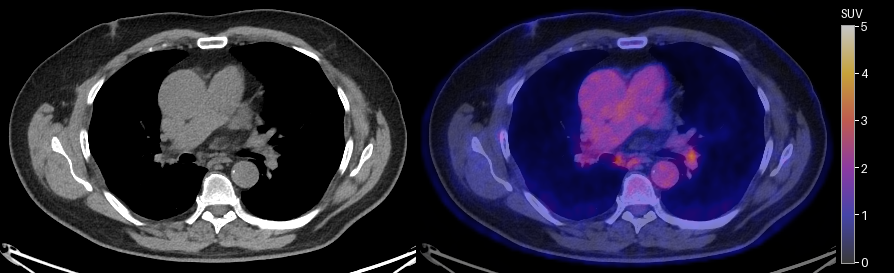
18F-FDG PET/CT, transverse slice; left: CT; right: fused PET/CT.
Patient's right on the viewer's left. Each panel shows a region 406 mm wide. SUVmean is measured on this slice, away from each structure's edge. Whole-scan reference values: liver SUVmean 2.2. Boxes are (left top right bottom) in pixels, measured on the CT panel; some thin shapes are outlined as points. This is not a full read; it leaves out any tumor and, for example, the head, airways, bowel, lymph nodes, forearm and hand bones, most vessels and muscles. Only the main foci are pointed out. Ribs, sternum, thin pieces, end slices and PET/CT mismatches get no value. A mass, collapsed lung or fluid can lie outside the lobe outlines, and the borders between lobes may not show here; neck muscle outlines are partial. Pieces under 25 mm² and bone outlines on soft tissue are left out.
Chest.
Anatomy and uptake:
- Left lower lobe: (242 154 335 219); SUVmean 0.8, well below the liver
- Right lower lobe: (146 163 206 219); SUVmean 0.8, well below the liver
- Left upper lobe: (232 43 345 170); SUVmean 0.6, well below the liver
- Right upper lobe: (89 51 185 216); SUVmean 0.6, well below the liver
- Aorta: (161 71 203 116) and (232 160 258 187); SUVmean 2.0, similar to the liver
- Pulmonary artery: (174 69 241 149) and (269 157 275 165); SUVmean 2.0, similar to the liver
- Left deep back muscles: (222 222 262 244); SUVmean 0.7
- Right deep back muscles: (176 222 212 243); SUVmean 0.7
- Left scapula: (351 145 372 175)
- Right scapula: (52 138 91 190)
- Sternum: (198 36 226 48)
- Vertebrae (parts of two levels): (201 174 235 205) and (224 211 233 216) and (202 215 235 231); SUVmean 1.4
- Right ribs: (87 80 101 104) and (81 131 89 160) and (106 193 142 224) and (186 198 203 222)
- Left ribs: (297 48 318 61) and (338 89 349 111) and (339 142 351 174) and outline 237,200 246,214 266,221 285,222 312,212 315,214 296,227 265,228 240,217 234,208